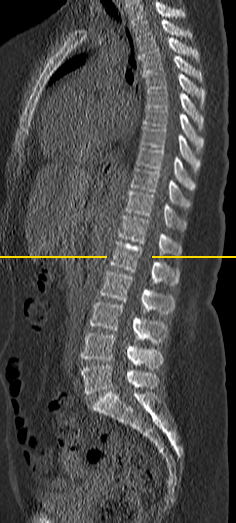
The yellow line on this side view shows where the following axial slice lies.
Level: L1.
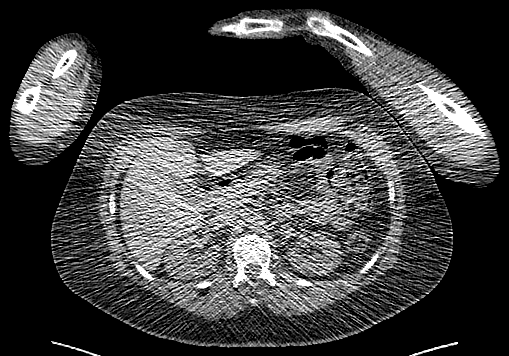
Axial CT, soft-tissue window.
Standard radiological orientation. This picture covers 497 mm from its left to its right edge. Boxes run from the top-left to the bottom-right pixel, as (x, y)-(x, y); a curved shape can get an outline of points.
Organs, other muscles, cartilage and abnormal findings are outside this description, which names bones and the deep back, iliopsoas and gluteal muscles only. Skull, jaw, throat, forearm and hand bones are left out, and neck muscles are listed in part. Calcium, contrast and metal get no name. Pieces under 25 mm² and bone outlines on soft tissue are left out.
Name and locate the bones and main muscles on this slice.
| Structure | Location |
|---|---|
| L1 vertebra | (233, 235)-(275, 285) |
| left 10th rib | (390, 183)-(393, 199) |
| left 11th rib | (362, 254)-(376, 271) |
| left 12th rib | (297, 280)-(312, 285) |
| right 10th rib | (110, 197)-(113, 211) |
| right 11th rib | (136, 265)-(152, 279) |
| right 12th rib | (196, 282)-(210, 287) |
| left deep back muscles | (260, 280)-(326, 313) |
| right deep back muscles | (179, 285)-(249, 316) |